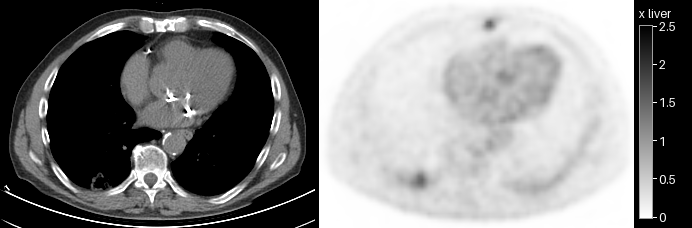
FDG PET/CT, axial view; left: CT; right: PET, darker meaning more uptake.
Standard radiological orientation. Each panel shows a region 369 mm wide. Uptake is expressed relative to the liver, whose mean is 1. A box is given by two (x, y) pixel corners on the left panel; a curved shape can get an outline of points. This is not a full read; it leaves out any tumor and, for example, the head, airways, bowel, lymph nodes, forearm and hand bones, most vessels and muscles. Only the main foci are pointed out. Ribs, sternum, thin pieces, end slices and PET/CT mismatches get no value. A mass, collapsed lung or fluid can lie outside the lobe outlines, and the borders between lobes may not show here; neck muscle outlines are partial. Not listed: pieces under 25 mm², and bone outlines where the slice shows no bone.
Chest.
Left lower lobe, (172, 116)-(270, 194), mean uptake 0.3 times the liver's. Right lower lobe (46, 101)-(159, 188): mean uptake 0.3 times the liver's. Right middle lobe, (49, 31)-(142, 107), mean uptake 0.2 times the liver's. The left upper lobe is at (210, 34)-(272, 126), mean uptake 0.2 times the liver's. Myocardium, outline (206, 49) (227, 52) (234, 61) (235, 74) (230, 92) (223, 103) (213, 113) (198, 120) (195, 115) (223, 87) (226, 78) (225, 63) (218, 56) (207, 55) (198, 61) (185, 78) (178, 79) (172, 73) (191, 56), mean uptake 0.8 times the liver's. Left atrium (139, 98)-(193, 127): mean uptake 0.7 times the liver's. The right atrium is at (117, 53)-(148, 106), mean uptake 0.7 times the liver's. Left ventricle (165, 56)-(225, 114): mean uptake 0.7 times the liver's. Right ventricle (150, 39)-(200, 72): mean uptake 0.6 times the liver's. Aorta, (162, 132)-(186, 154) and (153, 81)-(156, 86), mean uptake 0.7 times the liver's. The left deep back muscles are at (156, 192)-(194, 210), mean uptake 0.3 times the liver's. Right deep back muscles (107, 191)-(147, 208): mean uptake 0.4 times the liver's. Left scapula: (271, 154)-(284, 168). Right scapula: (30, 153)-(39, 162). The sternum is at (154, 19)-(178, 31). Vertebrae (parts of two levels): (134, 146)-(166, 187) and (145, 190)-(156, 200). Right ribs: (97, 28)-(106, 34) and (44, 70)-(56, 89) and (39, 100)-(46, 117) and (42, 129)-(48, 145) and (53, 166)-(76, 191) and (109, 170)-(136, 194). The left ribs are at (224, 27)-(254, 49) and (272, 79)-(279, 99) and (270, 114)-(279, 133) and (256, 149)-(268, 167) and (164, 171)-(185, 195) and (209, 187)-(241, 203).
A focus of increased uptake lies in the chest, right of the midline, next to the right lower lobe, at (98, 177)-(104, 183); peak uptake 1.5 times the liver's mean.